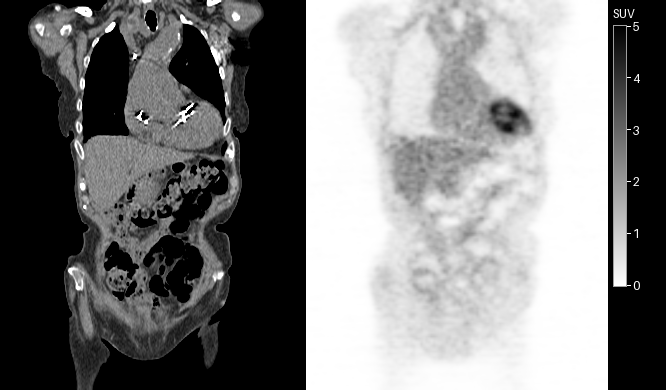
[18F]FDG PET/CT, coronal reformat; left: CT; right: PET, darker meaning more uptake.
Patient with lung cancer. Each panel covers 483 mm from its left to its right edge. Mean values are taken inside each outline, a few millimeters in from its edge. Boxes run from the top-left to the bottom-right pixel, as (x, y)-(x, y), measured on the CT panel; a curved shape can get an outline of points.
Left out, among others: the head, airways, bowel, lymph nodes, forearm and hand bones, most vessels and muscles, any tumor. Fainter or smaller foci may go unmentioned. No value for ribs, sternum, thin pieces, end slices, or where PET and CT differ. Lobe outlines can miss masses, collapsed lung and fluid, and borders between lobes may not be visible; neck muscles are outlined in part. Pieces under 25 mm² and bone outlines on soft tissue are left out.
The plane lies in the front part of the trunk.
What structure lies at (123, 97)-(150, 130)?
Right atrium, mean SUV 1.8, similar to the liver.
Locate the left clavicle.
At (207, 0)-(219, 5).
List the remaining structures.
Vertebra: (138, 0)-(150, 1)
Middle lobe of the right lung: (82, 94)-(127, 140); mean SUV 0.5, well below the liver
Aorta: (129, 28)-(178, 113); mean SUV 1.9, similar to the liver
Right ventricle: (148, 96)-(211, 147); mean SUV 1.8, similar to the liver
Right iliac bone: (69, 266)-(83, 290); mean SUV 1.0
Upper lobe of the right lung: (84, 26)-(127, 98); mean SUV 0.4, well below the liver
Heart muscle: (185, 101)-(221, 138); mean SUV 3.5, above the liver
Pancreas: (137, 187)-(150, 200); mean SUV 1.6, below the liver
Pulmonary artery: (154, 69)-(180, 96); mean SUV 1.9, similar to the liver
Left scapula: (232, 11)-(238, 20)
Left iliac bone: (215, 272)-(222, 278)
Left ribs: (181, 15)-(191, 23) and (200, 30)-(206, 38) and (210, 47)-(216, 61) and (219, 67)-(223, 80) and (224, 94)-(228, 104) and (223, 120)-(230, 134) and (226, 142)-(233, 156)
Right ribs: (106, 22)-(114, 33) and (92, 37)-(98, 46) and (84, 56)-(89, 66) and (80, 79)-(84, 89) and (77, 99)-(81, 110) and (76, 122)-(81, 132) and (74, 141)-(83, 158)
Stomach with its contents: (148, 167)-(166, 196) and (170, 161)-(188, 171); mean SUV 0.8, below the liver
Right humerus: (36, 24)-(43, 35)
Upper lobe of the left lung: (170, 24)-(224, 119) and (222, 144)-(225, 151); mean SUV 0.5, well below the liver
Right clavicle: (76, 7)-(91, 16); mean SUV 0.5
Liver: (84, 135)-(192, 209); mean SUV 2.0
Right scapula: (60, 24)-(70, 35)